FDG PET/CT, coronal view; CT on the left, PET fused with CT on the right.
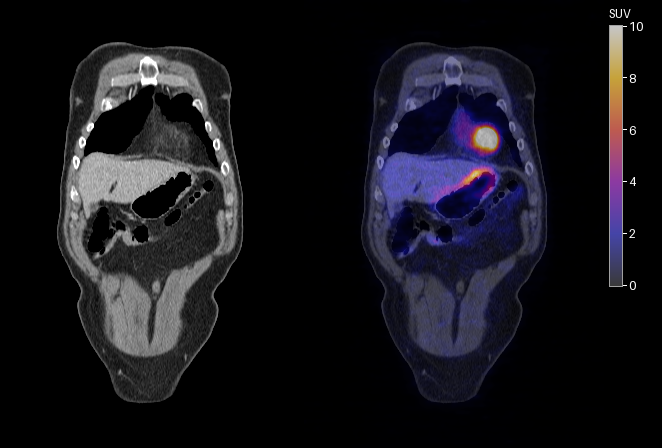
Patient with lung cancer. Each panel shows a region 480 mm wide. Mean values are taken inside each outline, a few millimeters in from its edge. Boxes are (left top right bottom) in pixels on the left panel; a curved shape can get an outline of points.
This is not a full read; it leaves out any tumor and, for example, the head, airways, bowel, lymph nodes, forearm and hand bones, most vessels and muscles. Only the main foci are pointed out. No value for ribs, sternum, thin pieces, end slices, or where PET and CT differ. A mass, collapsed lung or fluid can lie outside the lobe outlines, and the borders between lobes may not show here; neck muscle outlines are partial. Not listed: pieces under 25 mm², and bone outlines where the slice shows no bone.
The plane lies in the front part of the trunk.
[{"structure": "gallbladder", "location": "(89 202 97 213)"}, {"structure": "liver", "location": "(77 152 187 216)", "uptake": "SUVmean 2.0"}, {"structure": "right middle lobe", "location": "(85 101 151 155)", "uptake": "SUVmean 0.5, well below the liver"}, {"structure": "left upper lobe", "location": "outline 182,94 190,97 189,106 199,112 203,120 203,130 211,142 215,162 210,160 206,146 192,124 184,119 169,119 155,100 155,96 163,96 170,101"}, {"structure": "right upper lobe", "location": "(132 86 152 102)"}, {"structure": "stomach", "location": "(130 171 194 218)", "uptake": "SUVmean 1.7, similar to the liver"}, {"structure": "myocardium", "location": "(185 137 187 141)", "uptake": "peak above SUV 10, the top of the scale"}, {"structure": "sternum", "location": "(139 56 157 83)"}, {"structure": "right ribs", "location": "(101 99 109 108) and (87 124 93 130) and (79 137 84 147) and (73 157 78 168) and (71 187 76 200)"}, {"structure": "left ribs", "location": "(193 99 201 110) and (204 122 210 130) and (213 139 219 149) and (221 161 228 173)"}]